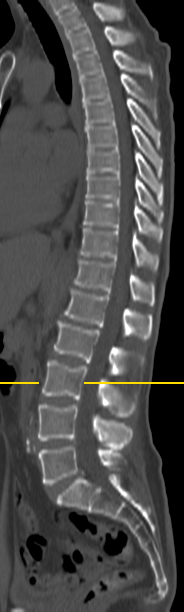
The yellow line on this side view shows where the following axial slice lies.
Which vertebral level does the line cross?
Level: L3.
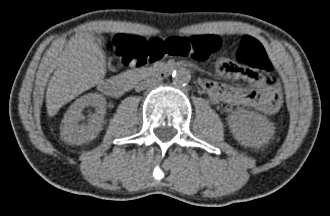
Transverse CT slice, soft-tissue window.
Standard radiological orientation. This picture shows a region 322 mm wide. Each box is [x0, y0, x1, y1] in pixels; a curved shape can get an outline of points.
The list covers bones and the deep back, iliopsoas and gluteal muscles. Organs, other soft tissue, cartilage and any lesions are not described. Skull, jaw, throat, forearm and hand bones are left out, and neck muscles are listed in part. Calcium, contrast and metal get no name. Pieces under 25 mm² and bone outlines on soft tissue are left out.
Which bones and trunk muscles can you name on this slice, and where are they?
Part of L2: [153, 168, 163, 178]. L3 vertebra: outline 159,87 175,88 185,94 191,108 189,132 196,139 217,148 218,153 175,141 166,147 163,155 157,141 149,144 135,141 113,143 115,139 132,136 143,129 144,101 150,91. Left deep back muscles at [167, 153, 242, 192]. Right deep back muscles: [84, 147, 155, 189]. Left psoas at [193, 97, 222, 141]. Right psoas: [107, 97, 138, 136].